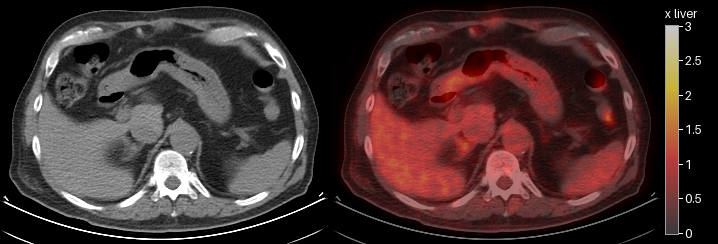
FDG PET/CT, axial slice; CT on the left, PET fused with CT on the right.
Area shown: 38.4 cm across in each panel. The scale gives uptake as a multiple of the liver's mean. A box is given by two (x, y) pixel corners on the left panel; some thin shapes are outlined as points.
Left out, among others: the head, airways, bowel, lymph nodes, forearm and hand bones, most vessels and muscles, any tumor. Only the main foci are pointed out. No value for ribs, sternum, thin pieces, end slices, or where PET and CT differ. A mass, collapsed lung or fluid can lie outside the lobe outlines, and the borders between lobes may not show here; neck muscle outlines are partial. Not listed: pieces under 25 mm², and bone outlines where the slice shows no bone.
The slice passes through the abdomen.
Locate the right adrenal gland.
At (124, 142)-(142, 160).
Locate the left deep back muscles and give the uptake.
At (178, 198)-(228, 216); mean uptake 0.4 times the liver's.
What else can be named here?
Portal and splenic vein: (115, 108)-(128, 120) and (237, 128)-(249, 141)
Aorta: (170, 125)-(199, 152); mean uptake 0.8 times the liver's
Liver: (38, 93)-(163, 198); here 1.1 times the whole liver's mean
Right deep back muscles: (123, 198)-(169, 216); mean uptake 0.4 times the liver's
Left ribs: (270, 50)-(285, 68) and (292, 92)-(300, 109) and (293, 136)-(303, 159) and (189, 173)-(210, 196) and (235, 192)-(267, 205)
Right ribs: (46, 62)-(54, 75) and (34, 94)-(41, 111) and (33, 137)-(39, 157) and outline (150, 178) (153, 180) (153, 184) (146, 192) (132, 203) (125, 206) (120, 205) (120, 203) (140, 192) and (62, 192)-(101, 210)
Spleen: (229, 140)-(291, 193); mean uptake 0.8 times the liver's
Vertebra: (152, 151)-(196, 200); mean uptake 0.8 times the liver's
Stomach: (101, 47)-(231, 123); mean uptake 0.8 times the liver's
Inferior vena cava: (130, 124)-(158, 142); mean uptake 0.8 times the liver's